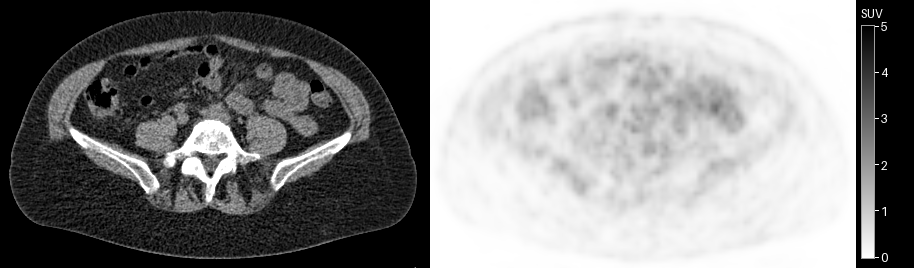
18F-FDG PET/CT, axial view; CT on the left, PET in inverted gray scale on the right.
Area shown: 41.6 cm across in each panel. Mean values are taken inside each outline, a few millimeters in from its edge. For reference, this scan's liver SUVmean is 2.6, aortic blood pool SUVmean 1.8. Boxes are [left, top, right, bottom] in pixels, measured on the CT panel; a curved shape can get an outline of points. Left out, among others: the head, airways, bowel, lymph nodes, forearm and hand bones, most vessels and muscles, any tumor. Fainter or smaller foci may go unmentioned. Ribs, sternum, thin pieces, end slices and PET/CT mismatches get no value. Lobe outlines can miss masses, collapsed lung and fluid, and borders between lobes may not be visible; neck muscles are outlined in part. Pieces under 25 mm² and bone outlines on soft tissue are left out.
Level of the iliac crests.
Left iliac artery at [211, 103, 227, 111]. Right iliac artery: [174, 103, 185, 114]. The left iliac vein is at [202, 107, 231, 122]. Right common iliac vein: [177, 114, 187, 125]. The left deep back muscles are at [217, 180, 265, 213], SUVmean 0.6. The right deep back muscles are at [157, 174, 204, 210], SUVmean 0.6. Left gluteus medius at [292, 161, 324, 180]. Right gluteus medius, outline 82,149 91,149 118,161 133,174 133,179 126,179 89,162 80,153, SUVmean 0.6. Left psoas [245, 117, 284, 153]: SUVmean 0.9. Right psoas [135, 117, 176, 150]: SUVmean 0.9. Left ilium outline 348,131 350,137 338,151 309,160 292,171 278,190 272,188 271,177 280,161 307,154: SUVmean 0.9. Right ilium, outline 69,127 120,154 144,161 159,187 153,193 146,193 139,178 127,166 90,146 80,145 69,133, SUVmean 1.1. The sacrum is at [165, 157, 175, 166] and [182, 161, 189, 168]. Vertebra outline 206,120 219,121 227,126 243,152 259,157 244,163 231,157 228,160 230,170 219,177 210,200 206,199 208,184 195,174 186,174 186,169 194,161 199,161 205,177 210,180 219,164 229,157 228,152 189,152 178,157 168,154 181,149 194,127: SUVmean 1.2.